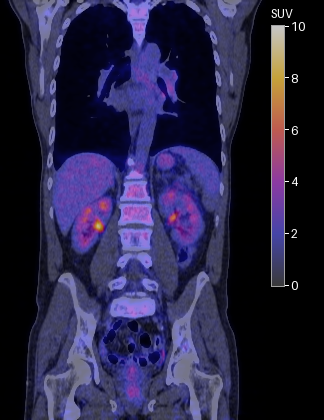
PET/CT with FDG, coronal view; PET fused with CT.
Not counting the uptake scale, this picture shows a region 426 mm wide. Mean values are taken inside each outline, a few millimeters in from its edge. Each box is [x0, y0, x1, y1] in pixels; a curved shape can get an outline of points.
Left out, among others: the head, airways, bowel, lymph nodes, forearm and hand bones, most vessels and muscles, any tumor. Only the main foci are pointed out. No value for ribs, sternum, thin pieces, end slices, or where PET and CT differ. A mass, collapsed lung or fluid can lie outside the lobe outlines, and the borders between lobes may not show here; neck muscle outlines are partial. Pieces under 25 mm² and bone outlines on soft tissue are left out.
The plane lies in the middle of the trunk.
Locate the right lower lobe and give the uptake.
At [53, 66, 129, 168] and [117, 67, 129, 81]; SUVmean about 0.4, well below the liver.
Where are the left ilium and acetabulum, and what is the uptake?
Outline 200,272 204,272 208,280 195,302 189,322 190,336 197,361 195,363 182,363 177,366 175,376 178,381 176,383 175,381 167,383 165,381 167,380 167,366 173,350 173,326 176,321 184,316 191,305 195,297 196,281; SUVmean about 1.2.
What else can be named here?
Aorta: [135, 97, 155, 171] and [144, 43, 160, 83]; SUVmean about 1.7, below the liver
Spleen: [172, 146, 218, 211]; SUVmean about 2.0, below the liver
Left adrenal gland: [155, 172, 164, 179]
Right inferior pubic (ischiopubic) ramus: [110, 399, 116, 411]
Left psoas: [151, 210, 176, 291]; SUVmean about 0.8
Left humerus: [222, 0, 241, 5]
Sacrum: [111, 296, 153, 318]; SUVmean about 2.4
Stomach: [156, 154, 173, 170]; SUVmean about 3.1, above the liver
Left upper lobe: [146, 2, 216, 93]; SUVmean about 0.5, well below the liver
Left gluteus minimus: outline 193,317 197,319 199,335 211,362 209,370 198,357 196,345 191,335 191,319; SUVmean about 0.9
Right ilium and acetabulum: outline 64,272 65,274 67,272 72,277 78,305 84,313 91,315 94,322 91,351 97,367 97,383 92,373 83,363 79,361 71,363 68,361 68,354 76,335 77,321 71,294 67,287 57,280; SUVmean about 1.2
Left atrium: [112, 86, 141, 108]; SUVmean about 1.4, below the liver
Liver: [52, 152, 113, 235]; SUVmean about 2.5
Right gluteus minimus: outline 71,317 75,322 72,344 63,363 52,372 48,372 55,365 59,352 62,350 68,322; SUVmean about 0.9
Right psoas: [90, 210, 117, 286]; SUVmean about 0.8
Left scapula: [217, 0, 235, 18] and [230, 73, 231, 83]; SUVmean about 1.1
Right gluteus medius: [36, 283, 68, 376]; SUVmean about 0.8
Right adrenal gland: [109, 180, 113, 190]
Left ribs: [149, 0, 158, 6] and [187, 2, 198, 12] and [204, 17, 209, 25] and [210, 34, 216, 44] and [214, 52, 218, 65] and [215, 73, 220, 85] and [217, 97, 220, 113] and [220, 124, 224, 140] and [221, 152, 224, 164] and [220, 184, 222, 194] and [215, 217, 217, 226]
Left inferior pubic (ischiopubic) ramus: [148, 399, 153, 410]
Pulmonary artery: outline 157,66 162,66 165,71 169,71 175,75 174,93 171,93 170,88 168,87 167,77 157,68; SUVmean about 2.4, similar to the liver
Right humerus: [32, 0, 48, 6]
Left kidney: [158, 191, 203, 243]; SUVmean about 2.9, above the liver
Right ribs: [113, 0, 125, 8] and [76, 4, 87, 14] and [62, 19, 69, 29] and [56, 36, 61, 46] and [54, 58, 58, 70] and [50, 81, 55, 95] and [50, 101, 55, 115] and [49, 127, 53, 145] and [47, 154, 51, 166] and [47, 178, 51, 188] and [49, 208, 51, 218]
Right femur: [44, 360, 90, 419]; SUVmean about 0.8
Left femur: [173, 358, 222, 419]; SUVmean about 0.7
Right scapula: outline 49,0 67,0 67,3 57,7 41,50 36,7 43,6 and [40, 67, 43, 93]; SUVmean about 1.2
Right iliopsoas: [76, 281, 95, 310]
Right clavicle: [76, 0, 83, 3]
Right upper lobe: [59, 6, 131, 68]; SUVmean about 0.5, well below the liver
Right kidney: [71, 197, 111, 254]; SUVmean about 3.4, above the liver
Vertebrae (parts of 9 levels): [123, 0, 148, 20] and [131, 21, 146, 35] and [134, 36, 143, 42] and [128, 161, 131, 164] and [126, 172, 138, 177] and [121, 180, 148, 200] and [118, 204, 152, 224] and [118, 229, 152, 248] and [118, 253, 150, 267] and [109, 277, 125, 290] and [141, 279, 156, 290] and [125, 291, 145, 295]; SUVmean about 2.7 away from the foci
Left iliopsoas: [171, 283, 193, 318]; SUVmean about 0.8
Left gluteus medius: [196, 283, 225, 366]; SUVmean about 0.7
Left lower lobe: [149, 90, 220, 168]; SUVmean about 0.5, well below the liver
On PET there is increased uptake at [168, 193, 172, 198], [168, 212, 178, 222] and [187, 204, 191, 209], in or next to the left kidney (brightest of these: peak SUV 6.6 in this picture). On PET there is increased uptake at [80, 208, 91, 222], [91, 217, 103, 231] and [99, 201, 107, 211], in or next to the right kidney (highest among them: peak SUV 9.0 in this picture).
There is a focus of increased uptake in the spine (peak SUV 4.3 in this picture), at [131, 187, 137, 190]. A focus of increased uptake lies in the spine, at [128, 193, 133, 196]; peak SUV 4.3 in this picture. Focal uptake in the spine, at [131, 210, 137, 213]: peak SUV 4.1 in this picture.
There is increased uptake outside the named organs at [129, 392, 131, 395] (peak SUV 4.2 in this picture).